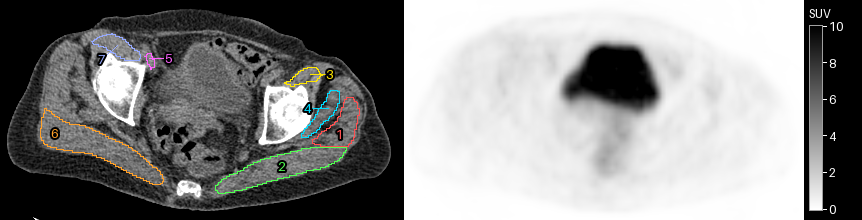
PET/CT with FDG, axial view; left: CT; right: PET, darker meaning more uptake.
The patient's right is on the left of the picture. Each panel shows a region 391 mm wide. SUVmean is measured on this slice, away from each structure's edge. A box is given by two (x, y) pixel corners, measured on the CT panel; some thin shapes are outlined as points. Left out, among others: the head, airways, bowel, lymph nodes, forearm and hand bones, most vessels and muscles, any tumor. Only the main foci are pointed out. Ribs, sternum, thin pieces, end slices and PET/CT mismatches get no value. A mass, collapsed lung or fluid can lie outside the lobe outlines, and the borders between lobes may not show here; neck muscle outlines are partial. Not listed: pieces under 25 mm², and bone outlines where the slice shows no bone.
The slice passes through the pelvis.
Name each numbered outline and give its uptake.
1: left gluteus medius, SUVmean 0.5
2: left gluteus maximus, SUVmean 0.7
3: left iliopsoas, SUVmean 1.0
4: left gluteus minimus, SUVmean 0.7
5: right external iliac or femoral vein
6: right gluteus maximus, SUVmean 0.7
7: right iliopsoas, SUVmean 1.2
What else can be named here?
Urinary bladder: (157, 43)-(251, 114); peak above SUV 10, the top of the scale
Left external iliac or femoral artery: (272, 68)-(282, 76)
Right external iliac or femoral artery: (143, 47)-(149, 55)
Left external iliac or femoral vein: (261, 73)-(274, 84)
Right gluteus medius: (43, 57)-(82, 121); SUVmean 0.9
Right gluteus minimus: (73, 54)-(103, 112); SUVmean 0.9
Left ilium and acetabulum: (258, 85)-(309, 144); SUVmean 0.7
Right ilium and acetabulum: (93, 53)-(146, 126); SUVmean 1.0
Coccyx or lowest sacrum: (177, 181)-(200, 197)
Left femur: (286, 105)-(299, 119)
Right femur: (104, 73)-(123, 94)